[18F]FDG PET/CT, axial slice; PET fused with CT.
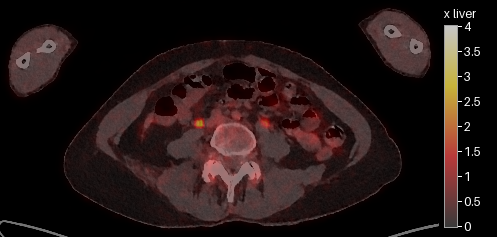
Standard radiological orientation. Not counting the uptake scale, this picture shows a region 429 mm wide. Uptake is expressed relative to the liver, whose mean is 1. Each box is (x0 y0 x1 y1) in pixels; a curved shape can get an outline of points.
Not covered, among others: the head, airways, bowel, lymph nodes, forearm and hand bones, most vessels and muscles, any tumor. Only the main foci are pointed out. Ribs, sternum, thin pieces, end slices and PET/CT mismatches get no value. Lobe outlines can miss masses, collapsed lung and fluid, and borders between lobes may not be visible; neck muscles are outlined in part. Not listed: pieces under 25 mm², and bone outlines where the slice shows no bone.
The slice passes through the abdomen.
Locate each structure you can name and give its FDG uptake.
The left common iliac artery is at (232 110 240 118). Right common iliac artery at (212 110 222 117). Left common iliac vein at (218 116 228 122). Right common iliac vein at (206 118 217 126). Left deep back muscles, (238 172 300 215), mean uptake 0.2 times the liver's. Right deep back muscles (163 172 225 217): mean uptake 0.2 times the liver's. The left psoas is at (258 123 286 158), mean uptake 0.2 times the liver's. Right psoas, (170 127 202 157), mean uptake 0.2 times the liver's. Vertebrae (parts of two levels) (210 123 256 154) and (202 161 213 180) and (251 163 259 177) and outline 216,165 223,168 228,180 235,180 245,165 252,169 253,177 250,179 245,176 234,183 233,197 230,200 227,197 226,180 220,176 207,180 210,177 210,169: mean uptake 0.7 times the liver's.
There is also increased uptake at (197 120 202 126) (peak uptake 2.7 times the liver's mean), outside the named organs.